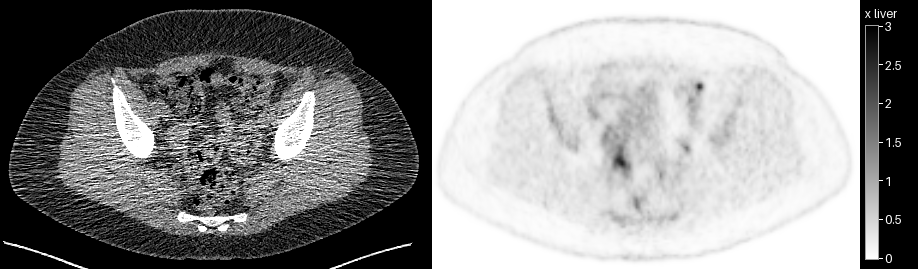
PET/CT with FDG, axial slice; CT on the left, PET in inverted gray scale on the right.
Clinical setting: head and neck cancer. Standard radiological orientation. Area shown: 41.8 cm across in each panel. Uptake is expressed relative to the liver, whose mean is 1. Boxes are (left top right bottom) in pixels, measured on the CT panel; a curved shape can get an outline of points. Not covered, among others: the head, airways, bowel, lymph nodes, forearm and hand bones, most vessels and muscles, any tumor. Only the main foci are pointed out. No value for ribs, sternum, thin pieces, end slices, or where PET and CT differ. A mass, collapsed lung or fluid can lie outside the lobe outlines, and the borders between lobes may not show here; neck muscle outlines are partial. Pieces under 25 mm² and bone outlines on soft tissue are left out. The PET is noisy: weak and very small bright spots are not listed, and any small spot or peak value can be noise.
Pelvic level.
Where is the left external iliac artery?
At (261 100 270 109).
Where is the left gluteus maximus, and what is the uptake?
Outline 358,139 367,145 368,164 350,189 306,207 267,229 252,227 252,216 269,197 298,177 327,170 344,157; mean uptake 0.3 times the liver's.
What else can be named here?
Right gluteus minimus: (95 80 125 152); mean uptake 0.3 times the liver's
Left external iliac vein: (257 111 268 127)
Left gluteus medius: (305 82 359 170); mean uptake 0.3 times the liver's
Right gluteus medius: (69 83 106 162); mean uptake 0.3 times the liver's
Left iliopsoas: (266 71 313 124); mean uptake 0.3 times the liver's
Right ilium: (112 80 153 158); mean uptake 0.6 times the liver's
Left gluteus minimus: (309 86 330 155); mean uptake 0.3 times the liver's
Right external iliac artery: (157 99 163 104)
Right external iliac vein: (160 105 171 119)
Right iliopsoas: (117 74 160 125); mean uptake 0.4 times the liver's
Right gluteus maximus: outline 67,140 73,150 95,167 157,194 173,211 177,226 171,230 161,229 75,189 64,175; mean uptake 0.3 times the liver's
Left ilium: (275 91 314 159); mean uptake 0.6 times the liver's
Sacrum: (178 212 247 230); mean uptake 0.6 times the liver's